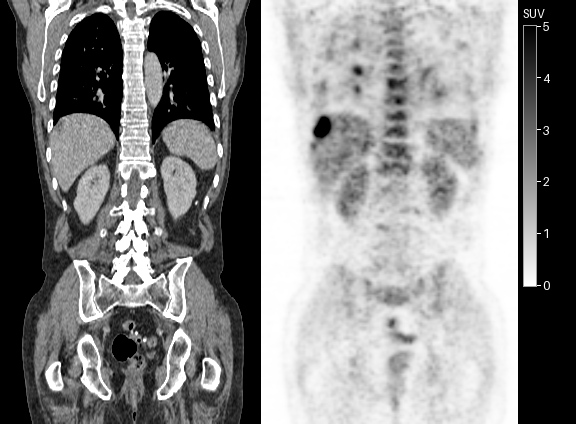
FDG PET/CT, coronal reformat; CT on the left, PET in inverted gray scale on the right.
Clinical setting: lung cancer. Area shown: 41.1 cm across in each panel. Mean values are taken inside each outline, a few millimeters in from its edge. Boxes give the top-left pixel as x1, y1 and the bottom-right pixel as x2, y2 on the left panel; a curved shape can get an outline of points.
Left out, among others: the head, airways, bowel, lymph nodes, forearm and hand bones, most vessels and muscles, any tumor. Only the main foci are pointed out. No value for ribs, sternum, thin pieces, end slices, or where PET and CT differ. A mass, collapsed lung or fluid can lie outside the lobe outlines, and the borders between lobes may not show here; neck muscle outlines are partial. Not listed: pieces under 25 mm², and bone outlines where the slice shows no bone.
The plane lies in the back part of the trunk.
Anatomy and uptake:
Left kidney: x1=160 y1=156 x2=195 y2=219; SUVmean 2.2, similar to the liver
Right kidney: x1=74 y1=165 x2=109 y2=224; SUVmean 2.3, similar to the liver
Liver: x1=50 y1=114 x2=114 y2=190; SUVmean 2.1
Left lower lobe: x1=148 y1=45 x2=213 y2=142; SUVmean 1.0, below the liver
Right lower lobe: x1=53 y1=54 x2=122 y2=138; SUVmean 1.1, below the liver
Left upper lobe: x1=148 y1=11 x2=200 y2=53; SUVmean 0.8, well below the liver
Right upper lobe: x1=62 y1=13 x2=122 y2=61; SUVmean 1.3, below the liver
Spleen: x1=162 y1=120 x2=216 y2=170; SUVmean 2.0, similar to the liver
Aorta: x1=144 y1=53 x2=162 y2=108; SUVmean 1.6, below the liver
Left deep back muscles: x1=151 y1=251 x2=159 y2=256
Right deep back muscles: x1=106 y1=253 x2=108 y2=258
Left gluteus maximus: x1=195 y1=407 x2=213 y2=423 and x1=222 y1=330 x2=229 y2=365; SUVmean 0.5
Right gluteus maximus: x1=36 y1=313 x2=48 y2=365 and x1=52 y1=409 x2=70 y2=423; SUVmean 0.6
Left gluteus medius: x1=186 y1=265 x2=226 y2=357; SUVmean 0.8
Right gluteus medius: x1=48 y1=265 x2=77 y2=344; SUVmean 0.8
Right psoas: x1=111 y1=195 x2=114 y2=202
Left hip bone: x1=157 y1=326 x2=191 y2=399; SUVmean 0.8
Left ilium: x1=165 y1=257 x2=191 y2=322; SUVmean 1.6
Right hip bone: x1=76 y1=334 x2=110 y2=399; SUVmean 0.9
Right ilium: x1=73 y1=259 x2=99 y2=322; SUVmean 1.4
Sacrum: x1=93 y1=274 x2=170 y2=314; SUVmean 1.6
Left femur: x1=201 y1=358 x2=219 y2=389; SUVmean 0.3
Right femur: x1=45 y1=362 x2=62 y2=389; SUVmean 0.2
Left scapula: outline 191,0 214,0 214,5 216,6 216,8 217,9 217,25 218,26 218,37 219,38 219,44 221,47 221,53 222,54 222,65 223,66 223,80 224,81 224,93 222,97 219,97 218,95 219,93 219,88 220,87 220,83 221,82 221,79 222,78 222,71 223,70 223,66 222,65 222,58 221,57 221,53 220,52 220,47 219,46 219,43 218,42 218,38 217,37 217,30 216,29 216,26 213,22 212,19 210,18 210,17 208,16 207,14 205,14 204,12 201,12 200,10 198,10 197,8 195,8 194,6 192,5 192,2; SUVmean 1.0
Right scapula: outline 48,0 70,1 67,8 65,8 61,12 58,12 51,19 45,32 45,46 42,62 42,85 44,88 44,98 40,100 38,98 38,83 42,68 42,51 45,40 45,9 48,5; SUVmean 1.0
Vertebrae (parts of 17 levels): x1=109 y1=0 x2=125 y2=5 and x1=134 y1=0 x2=144 y2=5 and x1=136 y1=0 x2=152 y2=14 and x1=114 y1=6 x2=128 y2=20 and x1=134 y1=17 x2=137 y2=20 and x1=122 y1=19 x2=145 y2=35 and x1=123 y1=36 x2=143 y2=48 and x1=123 y1=49 x2=143 y2=61 and x1=122 y1=62 x2=141 y2=76 and x1=122 y1=77 x2=144 y2=91 and x1=121 y1=92 x2=145 y2=106 and x1=121 y1=107 x2=147 y2=121 and x1=120 y1=124 x2=149 y2=140 and x1=120 y1=143 x2=149 y2=158 and x1=118 y1=161 x2=151 y2=179 and x1=121 y1=184 x2=126 y2=196 and x1=141 y1=186 x2=147 y2=196 and x1=110 y1=201 x2=153 y2=234 and x1=114 y1=221 x2=123 y2=234 and x1=140 y1=221 x2=147 y2=235 and x1=154 y1=227 x2=160 y2=234 and x1=101 y1=229 x2=106 y2=235 and x1=120 y1=231 x2=142 y2=252 and x1=115 y1=240 x2=119 y2=249 and outline 144,240 147,242 147,250 142,251 144,257 142,265 138,267 136,259 130,256 123,267 121,267 118,260 120,255 125,255 130,250 133,250 134,253 140,253 143,249 and x1=111 y1=257 x2=128 y2=275 and x1=134 y1=257 x2=153 y2=275; SUVmean 2.6 away from the foci
Right ribs: x1=98 y1=6 x2=109 y2=12 and x1=69 y1=15 x2=83 y2=25 and x1=117 y1=21 x2=120 y2=29 and x1=60 y1=36 x2=66 y2=44 and x1=55 y1=49 x2=61 y2=59 and x1=53 y1=66 x2=58 y2=74 and x1=50 y1=81 x2=56 y2=91 and x1=49 y1=98 x2=54 y2=110 and x1=48 y1=120 x2=51 y2=132 and x1=46 y1=148 x2=49 y2=160 and x1=52 y1=178 x2=56 y2=188 and x1=62 y1=201 x2=65 y2=209
Left ribs: outline 156,0 163,0 168,4 175,4 185,9 189,18 171,8 153,7 and x1=144 y1=17 x2=149 y2=23 and x1=194 y1=26 x2=202 y2=35 and x1=203 y1=41 x2=207 y2=53 and x1=205 y1=58 x2=209 y2=68 and x1=207 y1=75 x2=212 y2=85 and x1=210 y1=94 x2=216 y2=106 and x1=214 y1=114 x2=218 y2=127 and x1=217 y1=144 x2=221 y2=157 and x1=214 y1=176 x2=218 y2=185 and x1=205 y1=197 x2=208 y2=207
There is a focus of increased uptake in the right lung field, in or next to the right lower lobe (peak SUV 4.7 in this picture), at x1=92 y1=66 x2=101 y2=74. Focal uptake in the spine, at x1=128 y1=79 x2=139 y2=87: peak SUV 4.7 in this picture. There is a focus of increased uptake in the spine (peak SUV 4.2 in this picture), at x1=131 y1=113 x2=141 y2=117. Focal uptake in the right lung field, in or next to the right lower lobe, at x1=93 y1=86 x2=98 y2=93: peak SUV 4.0 in this picture. Focal uptake in the right lung field, in or next to the right upper lobe, at x1=93 y1=43 x2=96 y2=46: peak SUV 3.1 in this picture. A focus of increased uptake lies in the chest, left of the midline, next to the left lower lobe and the aorta, at x1=164 y1=69 x2=167 y2=76; peak SUV 3.1 in this picture.
There is also increased uptake at x1=52 y1=116 x2=69 y2=138 (peak above SUV 5, the top of the scale).